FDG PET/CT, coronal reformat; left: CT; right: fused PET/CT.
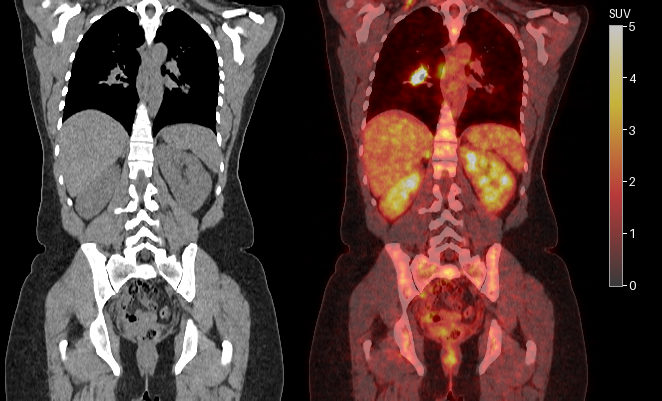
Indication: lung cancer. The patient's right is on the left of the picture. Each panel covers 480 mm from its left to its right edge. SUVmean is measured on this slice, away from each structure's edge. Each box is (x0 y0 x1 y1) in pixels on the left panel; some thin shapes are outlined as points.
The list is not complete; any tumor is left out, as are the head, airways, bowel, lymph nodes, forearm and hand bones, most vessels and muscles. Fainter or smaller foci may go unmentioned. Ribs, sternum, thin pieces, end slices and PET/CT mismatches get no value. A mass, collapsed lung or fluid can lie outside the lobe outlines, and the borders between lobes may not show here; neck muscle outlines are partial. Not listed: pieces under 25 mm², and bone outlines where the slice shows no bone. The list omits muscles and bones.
The plane lies in the back part of the trunk.
The right adrenal gland is at (122 150 125 156). The left kidney is at (160 148 211 211), SUVmean 3.4. Right kidney, (75 165 119 214), SUVmean 3.6. Liver (60 111 126 196): SUVmean 2.4. The left lower lobe is at (153 71 217 136), SUVmean 0.8. The right lower lobe is at (63 52 140 134), SUVmean 0.8. Left upper lobe (155 9 217 80): SUVmean 0.7. The right upper lobe is at (73 7 144 63), SUVmean 0.7. Spleen, (161 126 219 170), SUVmean 2.5. Aorta, (148 43 166 115), SUVmean 1.8. Pulmonary artery at (170 62 177 72).
On PET there is increased uptake at (162 152 172 170), (176 176 183 185) and (196 176 203 185), in or next to the left kidney (brightest of these: peak above SUV 5, the top of the scale). Increased uptake in or close to the right kidney lies at (88 189 92 192), (90 202 92 207) and (96 174 112 198); brightest of these: peak above SUV 5, the top of the scale.
There is a focus of increased uptake in the right lung field, in or next to the right lower lobe (peak above SUV 5, the top of the scale), at (106 67 122 85). A focus of increased uptake lies in the chest, near the midline, next to the right lower lobe, at (135 66 140 72); peak SUV 4.4 in this picture.